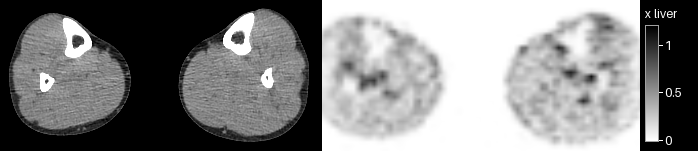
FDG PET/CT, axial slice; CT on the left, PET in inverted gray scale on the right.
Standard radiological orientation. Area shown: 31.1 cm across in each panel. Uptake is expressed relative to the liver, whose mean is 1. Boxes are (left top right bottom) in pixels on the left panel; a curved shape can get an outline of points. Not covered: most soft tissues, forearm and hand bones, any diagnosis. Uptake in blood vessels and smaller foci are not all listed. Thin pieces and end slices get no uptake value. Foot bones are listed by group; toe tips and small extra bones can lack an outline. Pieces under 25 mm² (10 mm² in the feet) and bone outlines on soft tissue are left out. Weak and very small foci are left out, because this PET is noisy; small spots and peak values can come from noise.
Lower legs.
Left fibula: (261 68 273 88). Right fibula at (40 72 53 91). The left tibia is at (223 13 254 55), mean uptake 0.4 times the liver's. Right tibia (62 18 91 58): mean uptake 0.4 times the liver's.